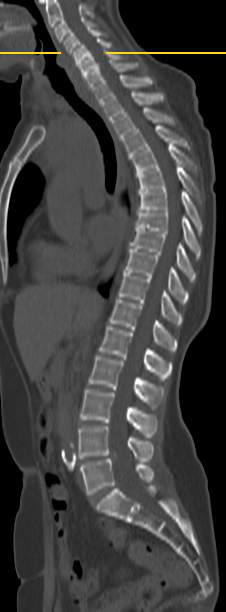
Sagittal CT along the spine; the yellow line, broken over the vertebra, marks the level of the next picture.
Level: C5.
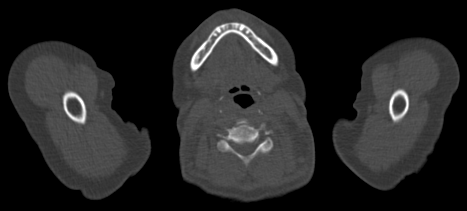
Axial CT, bone window.
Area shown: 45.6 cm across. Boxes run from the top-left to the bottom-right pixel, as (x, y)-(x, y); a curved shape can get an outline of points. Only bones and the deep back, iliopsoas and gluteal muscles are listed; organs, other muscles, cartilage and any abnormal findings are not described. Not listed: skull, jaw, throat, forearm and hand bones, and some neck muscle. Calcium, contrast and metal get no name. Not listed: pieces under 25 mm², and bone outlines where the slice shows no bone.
Labeled structures:
Part of C4: (238, 119)-(246, 123)
C5: outline (261, 124) (265, 124) (265, 129) (272, 132) (264, 134) (266, 130) (260, 129) (257, 132) (259, 135) (251, 141) (224, 138) (222, 144) (225, 151) (220, 151) (216, 146) (223, 138) (216, 135) (228, 135) (227, 128) (240, 125) (259, 128)
Part of C6: outline (267, 138) (271, 139) (271, 149) (266, 152) (256, 152) (254, 157) (246, 163) (234, 152) (228, 149) (226, 151) (223, 144) (223, 141) (225, 141) (236, 153) (241, 156) (248, 156)
Left humerus: (389, 87)-(409, 122)
Right humerus: (62, 88)-(86, 123)
Left paraspinal muscles (part): (255, 158)-(274, 178)
Right paraspinal muscles (part): (215, 161)-(234, 177)